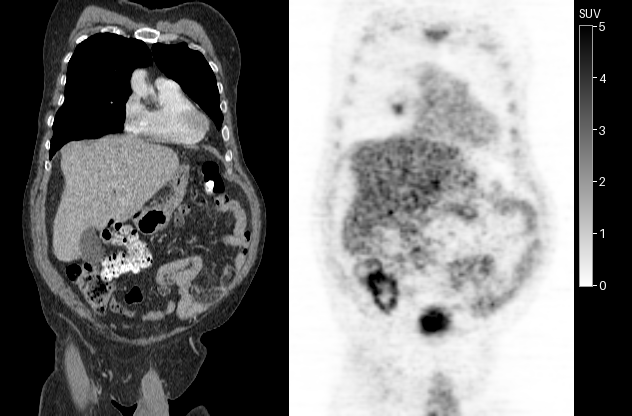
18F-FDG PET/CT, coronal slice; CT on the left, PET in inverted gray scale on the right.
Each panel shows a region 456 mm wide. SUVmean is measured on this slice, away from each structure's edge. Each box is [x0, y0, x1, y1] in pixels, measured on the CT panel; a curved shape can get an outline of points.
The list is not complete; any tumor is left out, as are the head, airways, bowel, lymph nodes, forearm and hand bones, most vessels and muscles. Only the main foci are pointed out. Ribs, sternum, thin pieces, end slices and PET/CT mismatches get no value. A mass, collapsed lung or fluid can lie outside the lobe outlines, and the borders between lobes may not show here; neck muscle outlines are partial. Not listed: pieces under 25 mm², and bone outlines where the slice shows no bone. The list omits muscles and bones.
The plane lies in the front part of the trunk.
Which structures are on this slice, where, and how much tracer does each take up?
Gallbladder [79, 227, 100, 261]: SUVmean 1.7, below the liver. The liver is at [52, 135, 177, 261], SUVmean 2.7. The right lower lobe is at [49, 118, 122, 158], SUVmean 0.3, well below the liver. The right middle lobe is at [56, 75, 130, 123], SUVmean 0.6, well below the liver. Left upper lobe [152, 43, 222, 128]: SUVmean 0.3, well below the liver. Right upper lobe, [67, 34, 150, 89], SUVmean 0.4, well below the liver. The stomach is at outline 179,167 187,167 188,169 187,183 182,200 172,210 170,218 163,228 157,229 153,233 142,233 134,224 135,214 154,204 161,204 168,200 172,194 171,182 173,174, SUVmean 1.6, below the liver. The myocardium is at [182, 111, 208, 134], SUVmean 1.5, below the liver. The right atrium is at [122, 94, 145, 134], SUVmean 1.7, below the liver. Right ventricle, [140, 84, 202, 143], SUVmean 1.8, below the liver. The aorta is at [131, 69, 147, 96], SUVmean 1.7, below the liver. Portal and splenic vein: [112, 182, 116, 186]. The pulmonary artery is at [155, 77, 174, 87], SUVmean 1.3, below the liver.
Further areas of uptake in the abdomen or pelvis: [132, 311, 157, 331], [78, 270, 98, 295], [102, 281, 105, 288] and [86, 300, 89, 303]; brightest of these: peak above SUV 5, the top of the scale.